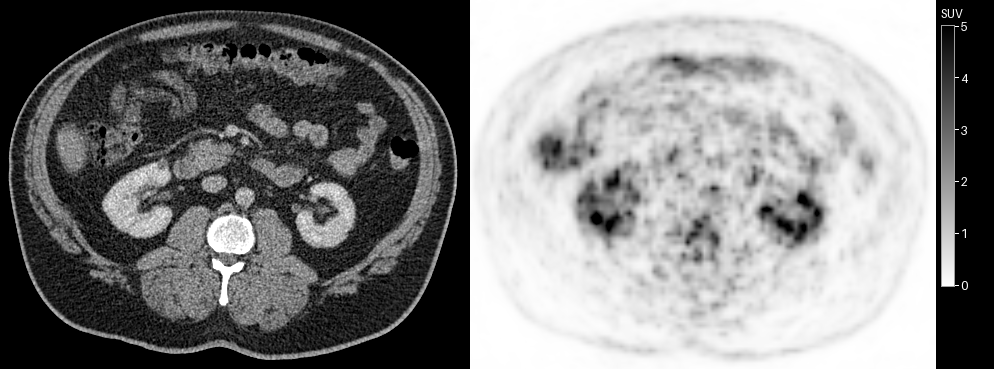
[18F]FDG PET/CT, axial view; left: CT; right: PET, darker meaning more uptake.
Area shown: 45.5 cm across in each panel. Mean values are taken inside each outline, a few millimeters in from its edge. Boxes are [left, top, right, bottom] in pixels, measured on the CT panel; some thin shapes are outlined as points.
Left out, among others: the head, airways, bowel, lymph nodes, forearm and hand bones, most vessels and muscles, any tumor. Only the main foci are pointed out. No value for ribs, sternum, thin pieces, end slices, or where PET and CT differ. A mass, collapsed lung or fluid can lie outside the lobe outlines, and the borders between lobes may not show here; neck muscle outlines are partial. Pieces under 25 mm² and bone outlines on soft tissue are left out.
The slice passes through the abdomen.
Left kidney [295, 183, 355, 246]: mean SUV 3.4. Right kidney, [103, 163, 171, 237], mean SUV 3.2. The liver is at [57, 127, 85, 171], mean SUV 2.3. The pancreas is at [189, 140, 233, 168], mean SUV 1.7. Aorta [235, 187, 253, 205]: mean SUV 2.1. IVC [202, 175, 225, 193]: mean SUV 1.3. The left paraspinal muscles are at [231, 272, 304, 326], mean SUV 0.8. Right paraspinal muscles [145, 267, 219, 316]: mean SUV 0.7. The left psoas muscle is at [254, 210, 290, 259], mean SUV 0.9. Right psoas muscle [168, 207, 207, 254]: mean SUV 1.0. Vertebra [206, 215, 254, 253] and outline 214,261 218,261 226,267 242,264 241,269 232,271 228,277 225,286 227,295 225,303 220,303 223,275 219,269 214,268: mean SUV 2.6.
On PET there is increased uptake at [306, 217, 324, 232], [325, 223, 336, 239] and [327, 193, 342, 207], in or next to the left kidney (brightest of these: peak above the display maximum of SUV 5). Increased uptake in or close to the right kidney lies at [120, 211, 149, 232] and [137, 171, 148, 188]; brightest of these: peak above the display maximum of SUV 5.